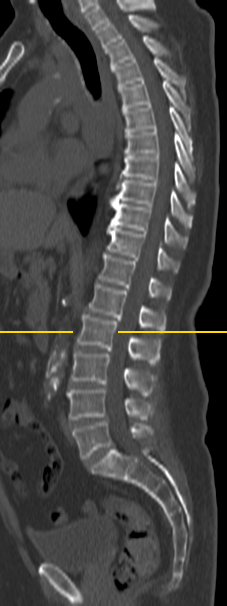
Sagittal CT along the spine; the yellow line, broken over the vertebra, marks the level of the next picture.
Level: L2.
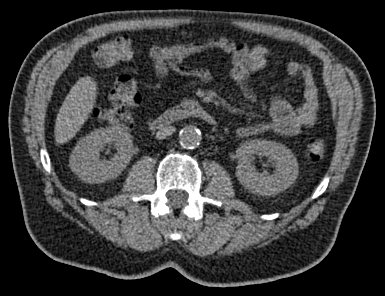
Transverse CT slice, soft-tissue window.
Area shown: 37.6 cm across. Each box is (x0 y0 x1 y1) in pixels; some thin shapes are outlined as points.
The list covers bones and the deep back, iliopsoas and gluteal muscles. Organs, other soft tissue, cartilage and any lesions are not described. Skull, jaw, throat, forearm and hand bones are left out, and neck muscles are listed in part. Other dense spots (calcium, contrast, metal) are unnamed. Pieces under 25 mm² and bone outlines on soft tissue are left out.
Labeled structures:
- Part of L1: (184 206 193 216) and (160 205 168 213)
- L2: outline 169,154 191,157 200,172 199,195 216,200 220,205 206,202 202,206 202,216 197,218 187,201 189,192 182,187 166,189 163,194 166,201 157,209 157,215 152,213 149,199 134,201 134,197 151,196 157,191 158,166
- Left rib 11: (314 177 328 196)
- Left rib 12: (263 212 277 218)
- Right rib 11: (41 149 49 170)
- Right rib 12: (80 199 96 204)
- Left paraspinal muscles: (186 209 257 253)
- Right paraspinal muscles: (93 205 168 248)
- Left psoas muscle: (204 162 233 196)
- Right psoas muscle: (124 157 154 191)